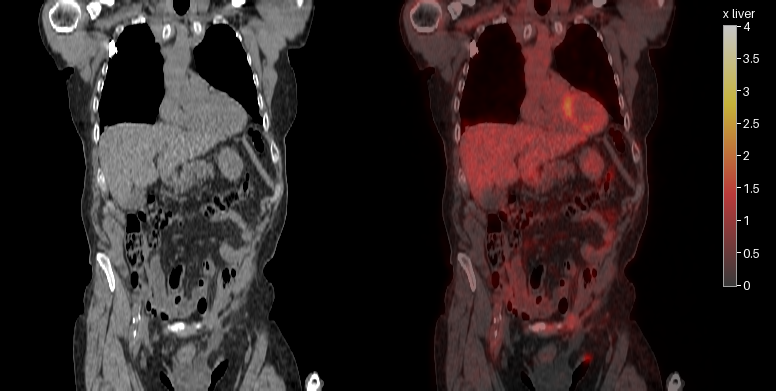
FDG PET/CT, coronal reformat; left: CT; right: fused PET/CT.
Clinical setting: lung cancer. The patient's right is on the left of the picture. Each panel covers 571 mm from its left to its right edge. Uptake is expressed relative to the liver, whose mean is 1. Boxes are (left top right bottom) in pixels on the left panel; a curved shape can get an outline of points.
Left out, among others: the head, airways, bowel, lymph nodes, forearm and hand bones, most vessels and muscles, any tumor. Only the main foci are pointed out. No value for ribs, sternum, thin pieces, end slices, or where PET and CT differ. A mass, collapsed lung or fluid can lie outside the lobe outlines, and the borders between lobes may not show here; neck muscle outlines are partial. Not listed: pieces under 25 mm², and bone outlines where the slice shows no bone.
The plane lies in the front part of the trunk.
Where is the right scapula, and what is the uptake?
At (87 0 100 18); mean uptake 0.3 times the liver's.
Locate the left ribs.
At (215 19 226 24) and (236 31 240 40) and (247 56 250 65) and (253 75 257 87) and (258 97 262 108) and (263 116 267 130) and (271 144 277 152).
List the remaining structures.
Gallbladder: (123 188 145 209); mean uptake 0.4 times the liver's
Left ventricle: (211 97 240 127); mean uptake 1.0 times the liver's
Right external iliac or femoral vein: (138 316 147 337)
Right iliopsoas: (115 282 131 337); mean uptake 0.2 times the liver's
Right pubic bone near the pubic tubercle: (168 322 183 331)
Myocardium: outline 220,91 221,94 229,94 230,97 235,97 246,113 246,124 243,125 241,130 237,131 237,134 225,134 224,130 218,130 217,127 207,124 203,116 200,115 199,106 201,100 207,97 208,94 219,94; mean uptake 1.6 times the liver's
Right gluteus minimus: (101 272 108 302)
Main pulmonary artery: (189 75 207 102); mean uptake 0.8 times the liver's
Right gluteus medius: (97 285 98 293)
Right ventricle: (184 106 213 130); mean uptake 0.8 times the liver's
Stomach: (218 147 243 180); mean uptake 0.9 times the liver's
Left upper lobe: (195 25 261 121); mean uptake 0.2 times the liver's
Pancreas: (174 160 213 193); mean uptake 0.6 times the liver's
Left clavicle: (194 22 200 30) and (233 0 243 5)
Right clavicle: (163 25 169 37) and (95 0 112 5)
Right atrium: (158 91 183 124); mean uptake 0.7 times the liver's
Aorta: (163 44 190 102); mean uptake 0.8 times the liver's
Left thyroid lobe: (186 0 196 18)
Right middle lobe: (99 94 162 124); mean uptake 0.3 times the liver's
Liver: (99 122 216 205); here 1.0 times the whole liver's mean
Right ilium: (97 253 114 290); mean uptake 0.3 times the liver's
Right upper lobe: (100 25 163 105); mean uptake 0.2 times the liver's
Left humerus: (299 0 300 5)
Right humerus: (49 0 80 30); mean uptake 0.2 times the liver's
Right external iliac or femoral artery: (129 303 139 343)
Right ribs: (132 19 144 24) and (116 25 122 33) and (109 44 114 55) and (102 66 107 74) and (97 81 102 93) and (94 97 97 112) and (94 125 98 143) and (97 169 101 177)
Right thyroid lobe: (166 0 177 18)